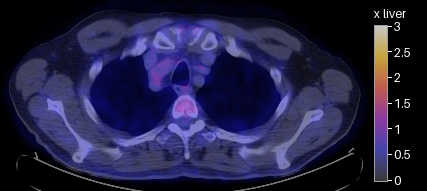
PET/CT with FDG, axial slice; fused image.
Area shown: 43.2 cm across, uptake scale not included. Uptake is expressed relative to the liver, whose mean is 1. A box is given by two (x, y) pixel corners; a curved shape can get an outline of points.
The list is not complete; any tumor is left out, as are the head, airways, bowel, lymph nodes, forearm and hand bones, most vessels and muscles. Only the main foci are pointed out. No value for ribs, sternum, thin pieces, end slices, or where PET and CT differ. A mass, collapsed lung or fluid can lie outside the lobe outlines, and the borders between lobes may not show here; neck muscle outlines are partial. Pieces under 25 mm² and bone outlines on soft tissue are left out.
Chest.
| Structure | Location | Uptake |
|---|---|---|
| upper lobe of the left lung | (197, 53)-(278, 132) | about 0.3 x liver |
| upper lobe of the right lung | (92, 57)-(175, 134) | about 0.3 x liver |
| left paraspinal muscles | (190, 134)-(217, 156) | about 0.3 x liver |
| right paraspinal muscles | (151, 134)-(181, 158) | about 0.4 x liver |
| left clavicle | (200, 32)-(218, 50) | about 0.4 x liver |
| right clavicle | (151, 32)-(173, 48) | about 0.5 x liver |
| left scapula | outline (317, 109) (322, 111) (321, 116) (306, 125) (288, 148) (285, 155) (287, 166) (280, 167) (276, 154) (270, 150) (245, 153) (244, 148) (258, 149) (268, 143) (276, 146) (286, 141) (297, 130) (306, 112) | - |
| right scapula | outline (49, 99) (61, 102) (68, 123) (81, 137) (91, 143) (117, 148) (118, 152) (114, 154) (92, 148) (80, 161) (76, 161) (73, 156) (78, 143) (60, 114) (48, 108) | - |
| sternum | (191, 27)-(204, 43) and (168, 27)-(179, 40) | - |
| vertebrae (parts of two levels) | (172, 96)-(197, 118) and outline (199, 124) (203, 126) (195, 131) (187, 140) (186, 150) (188, 156) (186, 157) (186, 147) (177, 133) (179, 129) (187, 131) and (168, 125)-(175, 132) and (174, 125)-(178, 132) and (204, 133)-(214, 140) and (157, 136)-(165, 141) | about 1.0 x liver |
| right ribs | (126, 39)-(145, 56) and (90, 63)-(100, 80) and (85, 99)-(96, 122) and outline (162, 126) (164, 126) (155, 137) (151, 139) (134, 144) (126, 144) (122, 141) (136, 138) | - |
| left ribs | (227, 43)-(249, 60) and (271, 69)-(280, 83) and (276, 97)-(287, 116) and outline (210, 127) (250, 140) (241, 142) (222, 138) (217, 136) | - |